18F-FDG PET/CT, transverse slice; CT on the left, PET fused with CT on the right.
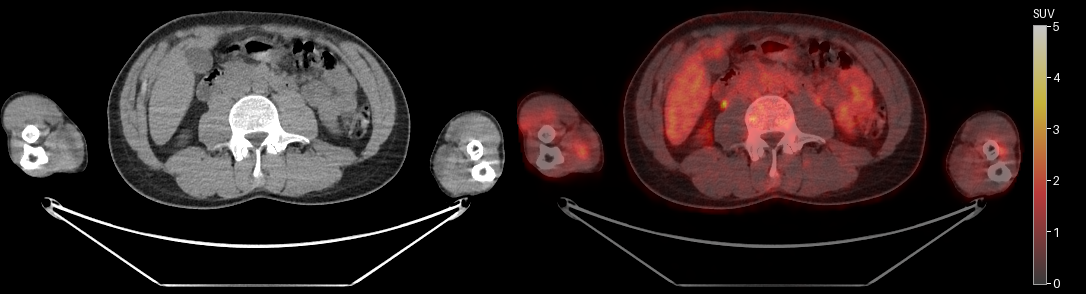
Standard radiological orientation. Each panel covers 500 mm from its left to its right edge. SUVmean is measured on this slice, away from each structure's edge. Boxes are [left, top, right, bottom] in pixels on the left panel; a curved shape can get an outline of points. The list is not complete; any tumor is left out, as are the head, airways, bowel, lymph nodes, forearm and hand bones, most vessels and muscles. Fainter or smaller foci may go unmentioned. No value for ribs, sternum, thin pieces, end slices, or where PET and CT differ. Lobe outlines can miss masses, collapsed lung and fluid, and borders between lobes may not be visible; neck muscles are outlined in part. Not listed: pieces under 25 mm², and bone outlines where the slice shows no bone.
Abdomen.
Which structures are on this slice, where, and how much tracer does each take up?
The gallbladder is at [184, 47, 213, 73], SUVmean 1.1. The liver is at [149, 30, 217, 143], SUVmean 1.9. The stomach is at [241, 40, 279, 60], SUVmean 1.2. Aorta: [252, 78, 267, 93]. Inferior vena cava: [237, 83, 248, 94]. Left deep back muscles, [265, 148, 336, 193], SUVmean 0.6. The right deep back muscles are at [180, 156, 253, 196], SUVmean 0.6. Left psoas [276, 91, 316, 136]: SUVmean 0.7. Right psoas, [199, 98, 229, 144], SUVmean 0.6. Vertebrae (parts of two levels), [226, 96, 308, 160] and [267, 144, 274, 152] and [242, 148, 247, 155] and [254, 151, 259, 175], SUVmean 1.7.